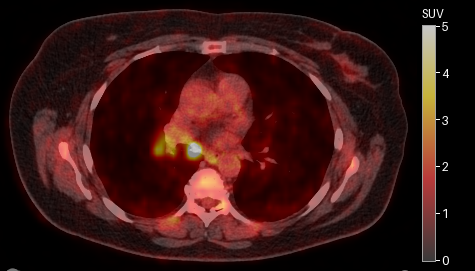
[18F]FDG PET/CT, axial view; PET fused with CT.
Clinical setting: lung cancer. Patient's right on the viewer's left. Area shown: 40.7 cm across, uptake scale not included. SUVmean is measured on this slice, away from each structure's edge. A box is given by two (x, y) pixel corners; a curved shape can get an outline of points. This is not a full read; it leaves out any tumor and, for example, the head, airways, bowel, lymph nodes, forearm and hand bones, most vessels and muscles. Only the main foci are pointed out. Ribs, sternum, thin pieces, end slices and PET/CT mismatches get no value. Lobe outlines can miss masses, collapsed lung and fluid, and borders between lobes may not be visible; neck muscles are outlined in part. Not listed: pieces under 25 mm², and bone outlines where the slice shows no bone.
Chest.
Lower lobe of the left lung (235, 127)-(332, 220) and (247, 149)-(258, 151): mean SUV 0.7. Lower lobe of the right lung, (92, 142)-(198, 215), mean SUV 0.6. Middle lobe of the right lung: (126, 136)-(147, 143). Upper lobe of the left lung, (216, 53)-(331, 149), mean SUV 0.6. Upper lobe of the right lung (92, 52)-(208, 149): mean SUV 0.6. Left atrium at (212, 132)-(226, 141). The aorta is at (179, 82)-(215, 115) and (218, 155)-(240, 177), mean SUV 1.9. Pulmonary artery (218, 76)-(248, 109) and (166, 129)-(194, 144): mean SUV 1.8. Left paraspinal muscles (210, 216)-(249, 238): mean SUV 1.1. Right paraspinal muscles, (166, 216)-(202, 237), mean SUV 1.1. Left scapula: (331, 157)-(358, 200). The right scapula is at outline (61, 143) (67, 145) (69, 154) (80, 174) (81, 183) (89, 191) (90, 198) (83, 193) (78, 185) (72, 165) (61, 155) (59, 151). Sternum at (201, 42)-(227, 52). The vertebrae (parts of two levels) are at (189, 170)-(225, 198) and (216, 204)-(222, 208) and (189, 207)-(226, 225), mean SUV 2.1. Right ribs at (133, 47)-(160, 58) and (90, 84)-(105, 109) and (84, 145)-(91, 172) and (174, 188)-(192, 217) and (104, 198)-(132, 221). Left ribs: (310, 75)-(331, 100) and (335, 129)-(342, 149) and (301, 184)-(328, 215) and (223, 194)-(253, 225).
Focal uptake in the chest, near the midline, next to the pulmonary artery, at (188, 143)-(200, 157): peak above the display maximum of SUV 5.